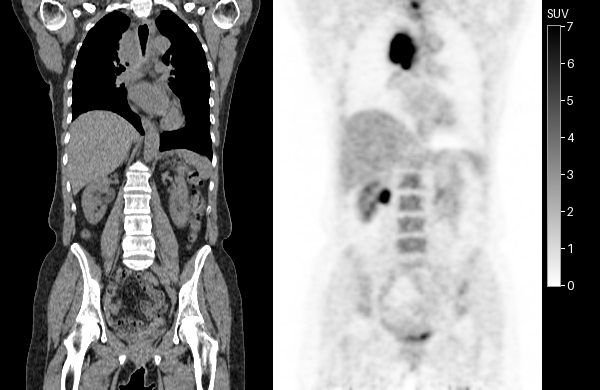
PET/CT with FDG, coronal reformat; CT on the left, PET in inverted gray scale on the right.
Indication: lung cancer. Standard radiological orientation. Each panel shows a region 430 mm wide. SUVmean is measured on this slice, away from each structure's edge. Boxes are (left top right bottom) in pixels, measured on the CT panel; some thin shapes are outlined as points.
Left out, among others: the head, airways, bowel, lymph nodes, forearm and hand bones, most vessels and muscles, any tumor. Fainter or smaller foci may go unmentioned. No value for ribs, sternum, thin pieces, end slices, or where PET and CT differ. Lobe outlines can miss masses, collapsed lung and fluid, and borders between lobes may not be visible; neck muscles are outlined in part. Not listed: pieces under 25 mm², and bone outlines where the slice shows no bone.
The plane lies in the middle of the trunk.
The right adrenal is at (120 152 127 164). Bladder: (148 330 163 338). The left kidney is at (170 174 187 218), mean SUV 2.0. Right kidney (81 176 108 222): mean SUV 3.0. Liver, (67 111 139 194), mean SUV 2.3. The lower lobe of the left lung is at (159 92 211 158), mean SUV 0.4. Lower lobe of the right lung (72 86 142 132): mean SUV 0.5. The middle lobe of the right lung is at (72 79 119 93). Upper lobe of the left lung (156 11 209 96): mean SUV 0.4. Upper lobe of the right lung, (73 13 128 83), mean SUV 0.4. Pancreas: (177 167 184 173). Spleen, (176 148 211 177), mean SUV 1.7. Heart muscle, (160 101 184 130), mean SUV 1.6. Left atrium (129 82 167 113): mean SUV 1.6. The left ventricle is at (166 111 172 119). The aorta is at (143 124 158 160) and (154 37 169 50), mean SUV 1.5. Left iliac vein, outline 152,262 156,262 169,277 169,291 166,290 164,281 152,269, mean SUV 1.5. Pulmonary artery (117 69 141 81) and (154 62 165 72): mean SUV 1.5. Left gluteus medius, (203 253 228 333), mean SUV 0.8. The right gluteus medius is at (48 251 78 335), mean SUV 0.8. Left gluteus minimus outline 198,281 202,281 204,303 212,322 214,333 209,331 199,310 196,293: mean SUV 1.0. The right gluteus minimus is at outline 77,279 81,279 82,285 81,303 75,318 63,331 66,317 72,305, mean SUV 0.9. The left psoas muscle is at (151 184 177 280), mean SUV 0.8. Left iliopsoas muscle at (180 255 194 284). Right psoas muscle, (100 191 122 265), mean SUV 0.9. Right iliopsoas muscle at (85 251 100 280). The left iliac bone and acetabulum are at outline 203,246 209,246 210,248 198,272 195,289 198,312 202,317 202,321 200,323 196,321 185,323 180,331 177,330 178,340 175,344 173,336 179,312 179,292 182,285 193,275 196,257 199,249, mean SUV 1.5. Left ischiopubic ramus at (154 354 159 365). Right iliac bone and acetabulum outline 72,244 80,247 86,259 90,276 97,283 99,312 106,337 104,342 101,340 101,334 98,333 92,323 89,321 77,321 77,315 82,303 84,281 79,261 70,248: mean SUV 1.5. Right ischiopubic ramus at (119 354 125 363). Sacrum, (124 259 151 269), mean SUV 2.0. The left clavicle is at (184 4 193 10). The right clavicle is at (84 4 94 12). Left femur (179 319 217 389): mean SUV 0.7. The right femur is at (60 319 98 389), mean SUV 0.8. Left humerus (212 0 238 29): mean SUV 0.6. The right humerus is at (40 0 65 29), mean SUV 0.7. The left scapula is at (198 7 203 14). Right scapula: (73 9 79 16). The vertebrae (parts of 7 levels) are at (130 0 150 14) and (138 13 147 16) and (130 161 146 170) and (124 172 150 190) and (124 195 149 213) and (124 216 150 233) and (123 236 153 256), mean SUV 3.1 away from the focus. The right ribs are at (106 4 120 10) and (122 4 128 6) and (86 24 92 29) and (77 43 81 50) and (71 60 75 68) and (67 81 71 89) and (67 97 71 106) and (67 114 71 123) and (65 133 68 141) and (63 154 66 162) and (66 182 69 190) and (72 202 75 209). The left ribs are at (154 0 175 10) and (188 24 196 31) and (201 45 206 51) and (207 62 211 70) and (210 81 214 89) and (209 97 212 106) and (209 114 214 123) and (210 131 214 140) and (212 154 214 166) and (210 182 212 188) and (207 206 210 211).
On PET there is increased uptake at (144 334 155 338), in or next to the bladder (SUV up to 6.1 here). Increased uptake in or close to the right kidney lies at (91 187 96 192), (92 202 100 215) and (102 189 117 203); highest among them: peak above the display maximum of SUV 7.
An area of increased uptake lies in the chest, right of the midline, next to the upper lobe of the right lung, covering (115 30 145 68); peak above the display maximum of SUV 7. A focus of increased uptake lies in the spine, at (137 0 146 8); SUV up to 6.9 here. A focus of increased uptake lies in the lower neck or upper chest, near the midline, next to the spine, at (143 15 148 18); SUV up to 4.0 here. Uptake next to a vertebra can come from degenerative change or muscle, though infection, inflammation or a tumor can look alike.
There is increased uptake at (137 337 142 338) (SUV up to 4.4 here).